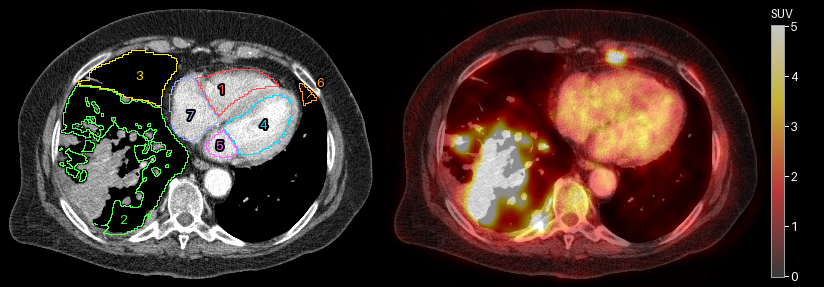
PET/CT with FDG, axial view; left: CT; right: fused PET/CT.
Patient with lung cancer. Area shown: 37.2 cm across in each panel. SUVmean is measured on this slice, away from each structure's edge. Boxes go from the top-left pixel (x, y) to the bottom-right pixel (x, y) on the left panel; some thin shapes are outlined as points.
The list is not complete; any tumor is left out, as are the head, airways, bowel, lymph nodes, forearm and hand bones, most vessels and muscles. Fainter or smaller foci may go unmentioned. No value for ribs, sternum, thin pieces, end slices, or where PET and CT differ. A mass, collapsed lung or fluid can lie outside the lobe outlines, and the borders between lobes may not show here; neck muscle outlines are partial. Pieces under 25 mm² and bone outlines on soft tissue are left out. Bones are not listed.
The slice passes through the chest.
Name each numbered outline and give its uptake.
1: right ventricle, SUVmean about 2.5
2: right lower lobe, SUVmean about 1.0
3: right middle lobe, SUVmean about 0.5
4: left ventricle, SUVmean about 2.9
5: left atrium, SUVmean about 2.8
6: left upper lobe
7: right atrium, SUVmean about 2.6
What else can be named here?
Left lower lobe: (215, 100) to (327, 240); SUVmean about 0.6
Myocardium: outline (266, 87) (282, 87) (298, 98) (301, 107) (298, 128) (287, 148) (278, 156) (264, 163) (243, 162) (240, 155) (259, 154) (279, 142) (291, 120) (291, 100) (282, 94) (263, 97) (224, 125) (220, 122) (220, 115) (252, 90); SUVmean about 2.3
Aorta: (205, 167) to (231, 196); SUVmean about 2.4
Left deep back muscles: (188, 237) to (231, 256); SUVmean about 1.0
Right deep back muscles: (137, 237) to (177, 254); SUVmean about 1.1
Increased uptake in the right lung field, in or next to the right lower lobe covers (82, 125) to (145, 224) (peak over SUV 5, where the scale ends). A focus of increased uptake lies in the right lung field, in or next to the right lower lobe, at (69, 136) to (84, 152); peak over SUV 5, where the scale ends. Focal uptake in the chest, left of the midline, at (222, 51) to (239, 63): peak over SUV 5, where the scale ends. Focal uptake in the chest, right of the midline, next to the spine and the right lower lobe, at (143, 197) to (167, 230): peak over SUV 5, where the scale ends. There is a focus of increased uptake in the right lung field, in or next to the right lower lobe (peak over SUV 5, where the scale ends), at (156, 143) to (162, 149).